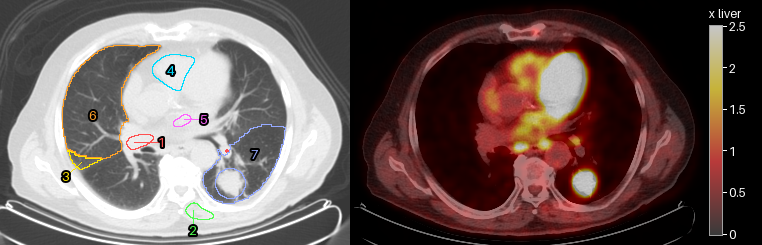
FDG PET/CT, axial slice (lung window); left: CT; right: fused PET/CT.
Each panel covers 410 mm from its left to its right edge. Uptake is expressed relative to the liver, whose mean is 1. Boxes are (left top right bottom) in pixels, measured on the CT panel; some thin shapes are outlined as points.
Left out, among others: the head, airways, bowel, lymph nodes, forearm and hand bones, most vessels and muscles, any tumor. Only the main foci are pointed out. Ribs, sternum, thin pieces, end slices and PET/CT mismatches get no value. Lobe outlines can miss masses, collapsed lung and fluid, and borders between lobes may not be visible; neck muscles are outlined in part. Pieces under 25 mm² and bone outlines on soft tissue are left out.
Chest.
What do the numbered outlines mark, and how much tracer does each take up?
1: pulmonary artery
2: left paraspinal muscles, about 0.7 x liver
3: upper lobe of the right lung
4: right ventricle, about 1.4 x liver
5: left atrium
6: middle lobe of the right lung, about 0.2 x liver
7: lower lobe of the left lung, about 0.3 x liver
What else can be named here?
Lower lobe of the right lung: (80 151 161 209); about 0.3 x liver
Upper lobe of the left lung: (213 38 287 143); about 0.3 x liver
Heart muscle: (181 55 226 110); above the display maximum of 2.5 x liver
Right atrium: (123 75 141 112); about 1.1 x liver
Left ventricle: (198 68 214 93)
Aorta: (140 88 169 116) and (190 142 216 168); about 0.7 x liver
Right paraspinal muscles: (152 203 177 222); about 0.4 x liver
Left scapula: outline 312,131 315,131 316,133 315,140 303,150 294,168 288,171 301,151 304,141
Right scapula: outline 35,158 46,162 56,178 68,188 75,189 76,193 74,194 62,187 49,171 39,169 36,165
Sternum: (152 26 183 40)
Vertebrae (parts of two levels): (163 158 195 186) and (168 184 176 196) and (184 187 193 196) and (169 196 192 206) and (157 201 165 211)
Right ribs: (70 53 88 72) and (55 110 64 151) and outline 162,178 167,189 154,211 133,218 107,214 93,204 74,182 115,209 135,212 154,199 161,188
Left ribs: (250 45 271 63) and (281 82 290 107) and outline 290,129 291,139 286,159 271,187 258,202 241,210 208,208 194,187 197,177 202,190 215,202 230,206 250,205 274,179 274,172
A focus of increased uptake lies in the left lung field, in or next to the lower lobe of the left lung, at (217 169 243 197); peak above the display maximum of 2.5 x liver. Focal uptake in the chest, right of the midline, at (159 146 174 152): peak above the display maximum of 2.5 x liver. There is a focus of increased uptake in the chest, near the midline, next to the aorta (up to 2.4 x liver), at (184 138 196 148). A focus of increased uptake lies in the chest, left of the midline, next to the upper lobe of the left lung, at (218 139 225 144); up to 1.6 x liver.